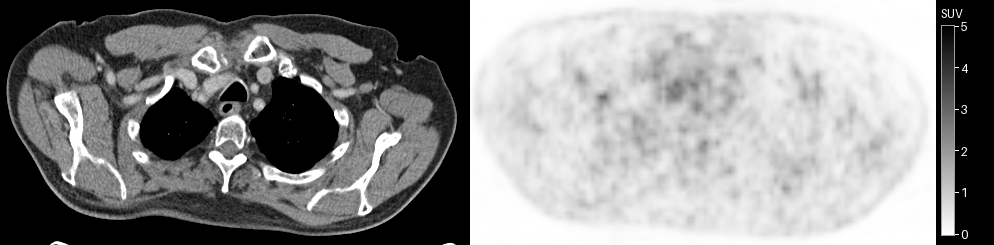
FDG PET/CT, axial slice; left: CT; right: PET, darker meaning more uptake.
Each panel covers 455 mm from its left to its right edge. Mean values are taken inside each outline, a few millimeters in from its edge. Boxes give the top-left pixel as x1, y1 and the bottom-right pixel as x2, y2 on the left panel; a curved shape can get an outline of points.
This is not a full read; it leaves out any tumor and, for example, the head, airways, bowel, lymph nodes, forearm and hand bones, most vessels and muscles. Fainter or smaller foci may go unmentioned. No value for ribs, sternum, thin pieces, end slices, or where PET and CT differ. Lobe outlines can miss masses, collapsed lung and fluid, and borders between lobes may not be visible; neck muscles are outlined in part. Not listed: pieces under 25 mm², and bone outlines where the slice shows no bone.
The slice passes through the chest.
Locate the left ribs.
At x1=279 y1=55 x2=294 y2=77 and x1=301 y1=76 x2=320 y2=92 and x1=335 y1=111 x2=347 y2=125 and x1=332 y1=143 x2=347 y2=161 and x1=260 y1=161 x2=322 y2=182.
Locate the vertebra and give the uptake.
At x1=215 y1=117 x2=245 y2=147 and outline 214,151 226,160 231,160 235,156 245,157 245,161 237,165 228,176 225,192 223,171 209,156; SUVmean 1.1.
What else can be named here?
Right deep back muscles: x1=186 y1=162 x2=222 y2=187; SUVmean 0.9
Right upper lobe: x1=140 y1=90 x2=214 y2=159; SUVmean 1.1
Left scapula: outline 385,132 399,132 400,138 383,151 365,189 371,206 368,212 359,213 361,192 358,188 349,189 341,197 330,190 308,207 314,195 328,185 334,182 344,188 347,183 351,185 370,166 375,142; SUVmean 0.6
Left upper lobe: x1=251 y1=77 x2=337 y2=172; SUVmean 0.7
Right ribs: x1=146 y1=77 x2=173 y2=104 and x1=129 y1=122 x2=139 y2=138 and x1=134 y1=153 x2=148 y2=162
Left clavicle: x1=244 y1=37 x2=278 y2=61; SUVmean 0.8
Right scapula: outline 68,91 75,92 79,101 83,143 95,157 99,155 105,160 105,167 119,173 125,189 123,197 119,179 99,167 92,167 87,156 79,159 73,183 64,178 73,158 70,126 57,109 54,98; SUVmean 0.6
Right clavicle: x1=191 y1=46 x2=222 y2=72; SUVmean 1.1
Left deep back muscles: x1=232 y1=166 x2=265 y2=192; SUVmean 0.7